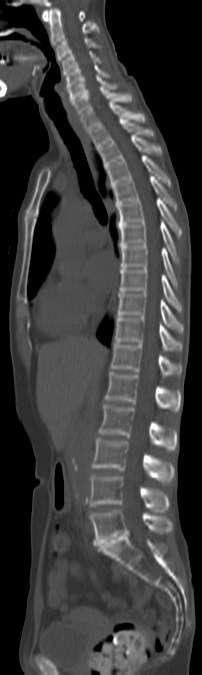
Sagittal CT following the curve of the spine, bone window.
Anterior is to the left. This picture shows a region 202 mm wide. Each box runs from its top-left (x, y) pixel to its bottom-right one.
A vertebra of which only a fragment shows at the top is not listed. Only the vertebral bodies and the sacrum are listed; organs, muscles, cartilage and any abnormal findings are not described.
Vertebral bodies, top to bottom:
C1: (42, 9) to (48, 20) (anterior arch)
C2: (49, 9) to (63, 44) (body and dens)
C3: (57, 43) to (68, 55)
C4: (63, 57) to (76, 70)
C5: (67, 72) to (80, 83)
C6: (69, 82) to (85, 96)
C7: (74, 96) to (90, 110)
T1: (82, 112) to (97, 127)
T2: (91, 127) to (107, 145)
T3: (101, 144) to (119, 163)
T4: (106, 162) to (130, 182)
T5: (114, 182) to (138, 201)
T6: (119, 204) to (143, 223)
T7: (122, 225) to (144, 242)
T8: (122, 246) to (146, 266)
T9: (122, 270) to (146, 290)
T10: (119, 294) to (146, 314)
T11: (116, 318) to (143, 341)
T12: (113, 345) to (141, 368)
L1: (108, 375) to (138, 401)
L2: (101, 405) to (133, 434)
L3: (94, 441) to (127, 467)
L4: (91, 477) to (122, 503)
L5: (92, 510) to (125, 541)
Sacrum and coccyx: (100, 534) to (185, 662)